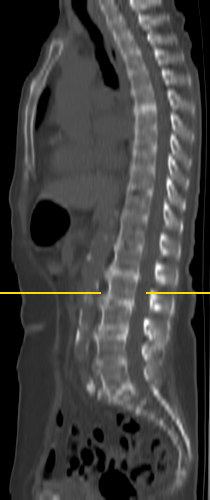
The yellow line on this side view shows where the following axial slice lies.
The line crosses the L2 vertebral body.
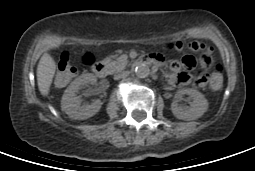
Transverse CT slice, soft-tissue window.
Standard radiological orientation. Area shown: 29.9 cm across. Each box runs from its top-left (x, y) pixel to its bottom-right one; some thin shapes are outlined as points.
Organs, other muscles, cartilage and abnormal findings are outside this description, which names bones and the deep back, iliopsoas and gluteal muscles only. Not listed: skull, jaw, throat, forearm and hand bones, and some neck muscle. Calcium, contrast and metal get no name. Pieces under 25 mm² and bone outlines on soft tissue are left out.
The L2 vertebra is at (119, 86) to (168, 129). The right 11th rib is at (49, 106) to (55, 115). Left deep back muscles at (142, 127) to (189, 144). Right deep back muscles: (87, 128) to (134, 145). Left psoas: (157, 98) to (162, 114). The right psoas is at (107, 95) to (117, 117).